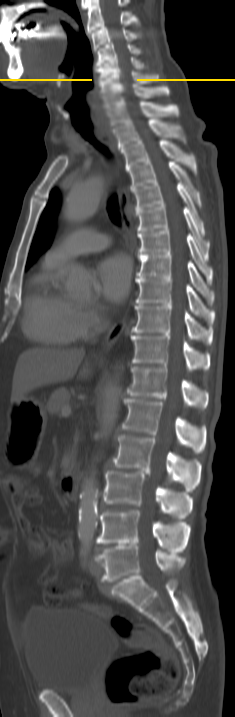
The yellow line on this side view shows where the following axial slice lies.
The line runs through the body of C6.
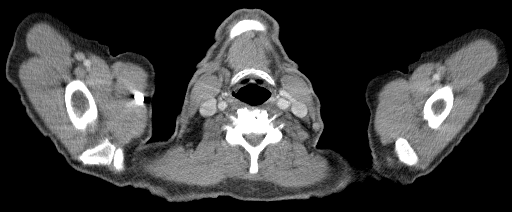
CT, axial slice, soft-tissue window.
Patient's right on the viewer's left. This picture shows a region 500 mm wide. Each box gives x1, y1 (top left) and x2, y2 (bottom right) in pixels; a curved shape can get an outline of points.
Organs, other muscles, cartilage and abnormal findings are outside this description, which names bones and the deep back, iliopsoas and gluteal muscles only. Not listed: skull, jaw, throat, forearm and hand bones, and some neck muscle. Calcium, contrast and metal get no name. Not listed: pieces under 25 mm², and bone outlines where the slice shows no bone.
Anatomy:
C6 vertebra: outline 244,108 249,113 265,111 268,119 274,116 268,122 269,127 277,128 282,124 277,128 279,140 271,141 257,153 257,170 254,172 251,172 251,153 240,143 229,143 226,138 228,130 224,127 234,130 238,122 231,116 237,119 238,110
Right clavicle: x1=114 y1=149 x2=123 y2=168
Left humerus: x1=423 y1=86 x2=452 y2=128
Right humerus: x1=65 y1=80 x2=97 y2=129
Left scapula: x1=396 y1=139 x2=417 y2=164
Right scapula: x1=80 y1=138 x2=114 y2=163
Left deep back muscles (part): x1=263 y1=150 x2=282 y2=174
Right deep back muscles (part): x1=218 y1=150 x2=243 y2=172